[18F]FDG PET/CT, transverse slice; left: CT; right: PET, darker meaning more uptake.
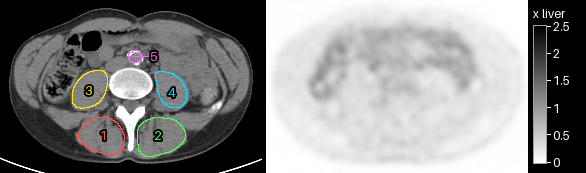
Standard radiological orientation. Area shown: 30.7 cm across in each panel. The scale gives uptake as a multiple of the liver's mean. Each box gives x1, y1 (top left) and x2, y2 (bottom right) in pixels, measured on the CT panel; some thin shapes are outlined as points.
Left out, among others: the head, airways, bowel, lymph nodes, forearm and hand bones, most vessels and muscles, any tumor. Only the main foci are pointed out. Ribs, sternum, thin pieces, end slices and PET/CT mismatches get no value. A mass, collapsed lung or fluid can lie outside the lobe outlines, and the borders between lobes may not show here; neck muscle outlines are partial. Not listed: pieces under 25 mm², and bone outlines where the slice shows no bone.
Abdominal level.
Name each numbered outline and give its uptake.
1: right deep back muscles, mean uptake 0.3 times the liver's
2: left deep back muscles, mean uptake 0.3 times the liver's
3: right psoas, mean uptake 0.3 times the liver's
4: left psoas, mean uptake 0.3 times the liver's
5: aorta
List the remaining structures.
Left ilium: x1=212 y1=102 x2=221 y2=109
Vertebra: x1=109 y1=68 x2=152 y2=99 and outline 119,107 129,115 138,108 144,110 143,115 134,125 131,149 128,148 129,136 126,125 116,114; mean uptake 0.6 times the liver's